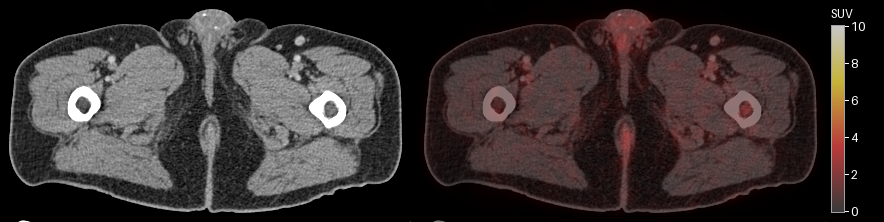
18F-FDG PET/CT, transverse slice; CT on the left, PET fused with CT on the right.
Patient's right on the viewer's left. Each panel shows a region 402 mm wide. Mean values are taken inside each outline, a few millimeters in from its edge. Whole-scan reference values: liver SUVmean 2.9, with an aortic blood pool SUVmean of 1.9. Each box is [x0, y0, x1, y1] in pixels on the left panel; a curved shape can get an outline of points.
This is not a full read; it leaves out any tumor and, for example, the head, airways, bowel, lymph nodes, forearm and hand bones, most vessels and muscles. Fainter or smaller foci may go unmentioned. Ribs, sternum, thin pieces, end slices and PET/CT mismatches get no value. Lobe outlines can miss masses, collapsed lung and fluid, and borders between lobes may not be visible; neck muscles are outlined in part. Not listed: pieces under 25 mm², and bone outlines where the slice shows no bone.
Upper thighs.
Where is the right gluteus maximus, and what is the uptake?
At [63, 134, 166, 185]; SUVmean 0.6.
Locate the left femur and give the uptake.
At [309, 91, 345, 127]; SUVmean 1.1.
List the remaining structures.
Right femur: [68, 86, 100, 121]; SUVmean 0.9
Left gluteus maximus: [254, 140, 353, 193]; SUVmean 0.6